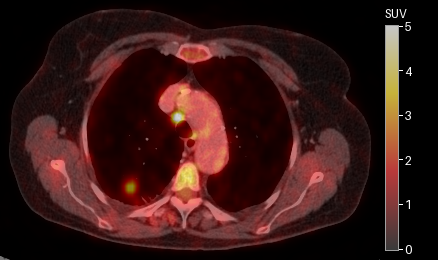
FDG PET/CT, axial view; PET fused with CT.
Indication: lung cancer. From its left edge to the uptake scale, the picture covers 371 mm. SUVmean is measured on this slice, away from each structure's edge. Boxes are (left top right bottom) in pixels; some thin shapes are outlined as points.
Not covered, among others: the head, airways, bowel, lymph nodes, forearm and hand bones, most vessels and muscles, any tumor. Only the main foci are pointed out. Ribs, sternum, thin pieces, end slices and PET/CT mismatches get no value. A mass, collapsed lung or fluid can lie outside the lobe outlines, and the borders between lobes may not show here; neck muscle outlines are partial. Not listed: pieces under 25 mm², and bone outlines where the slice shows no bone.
Thoracic level.
| Structure | Location | Uptake |
|---|---|---|
| left lower lobe | (208 189 238 209) | - |
| left upper lobe | (194 58 290 208) | SUVmean 0.4 |
| right upper lobe | (88 57 184 203) | SUVmean 0.5 |
| aorta | (185 92 227 172) | SUVmean 1.8 |
| left deep back muscles | (188 210 213 229) | SUVmean 0.9 |
| right deep back muscles | (153 210 179 228) | SUVmean 1.6 |
| left scapula | outline 316,172 323,175 322,179 306,190 300,202 282,211 271,222 268,231 259,231 279,212 297,201 312,175 | - |
| right scapula | outline 53,160 61,160 64,163 74,195 91,207 108,226 100,226 95,214 71,195 63,174 51,166 | - |
| sternum | (177 44 210 62) | - |
| vertebrae (parts of two levels) | (173 164 198 189) and (171 200 199 226) and (156 209 162 214) | SUVmean 3.3 |
| right ribs | (82 115 87 156) and (93 184 107 203) and (129 193 170 216) | - |
| left ribs | (290 141 296 168) and (265 192 278 208) and (200 198 233 219) | - |
Focal uptake in the chest, near the midline, next to the right upper lobe and the aorta, at (172 112 182 121): peak above SUV 5, the top of the scale.